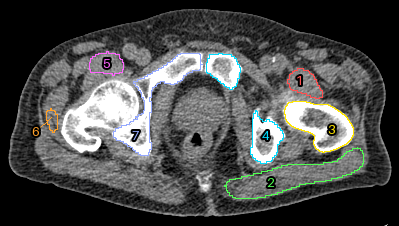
Transverse CT slice, soft-tissue window.
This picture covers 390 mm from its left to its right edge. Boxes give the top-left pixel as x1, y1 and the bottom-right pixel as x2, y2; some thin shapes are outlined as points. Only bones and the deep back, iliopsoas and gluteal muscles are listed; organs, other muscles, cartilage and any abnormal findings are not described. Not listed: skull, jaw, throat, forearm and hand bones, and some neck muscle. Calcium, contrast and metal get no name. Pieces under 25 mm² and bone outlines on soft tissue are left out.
Pelvic level.
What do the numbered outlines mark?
1: left iliopsoas
2: left gluteus maximus
3: left femur
4: left hip bone
5: right iliopsoas
6: right gluteus medius
7: right acetabulum, ischium and pubic bone
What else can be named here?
Coccyx or lowest sacrum: x1=198 y1=176 x2=208 y2=190
Right femur: x1=61 y1=80 x2=138 y2=151
Right gluteus maximus: outline 46,142 78,158 163,176 180,188 182,197 176,203 153,200 131,190 55,169 44,161